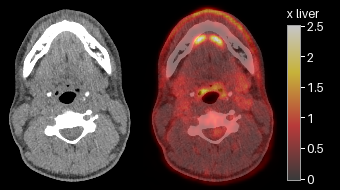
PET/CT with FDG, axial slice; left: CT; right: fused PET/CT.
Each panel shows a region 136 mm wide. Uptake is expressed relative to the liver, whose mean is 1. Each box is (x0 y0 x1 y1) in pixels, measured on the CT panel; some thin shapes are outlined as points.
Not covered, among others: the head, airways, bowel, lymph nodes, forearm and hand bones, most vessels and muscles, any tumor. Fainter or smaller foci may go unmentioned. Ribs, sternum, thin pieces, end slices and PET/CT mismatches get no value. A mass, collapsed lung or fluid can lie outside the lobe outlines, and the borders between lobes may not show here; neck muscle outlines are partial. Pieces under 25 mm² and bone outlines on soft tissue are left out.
Level of the middle cervical spine.
[{"structure": "cervical vertebra", "location": "(45 110 96 142)", "uptake": "about 0.8 x liver"}]
There is a focus of increased uptake at the level of the middle of the neck, over 4 cm in front of the spine (peak above the display maximum of 2.5 x liver), at (51 35 62 43). There is a focus of increased uptake at the level of the middle of the neck, over 4 cm in front of the spine, near the midline (peak above the display maximum of 2.5 x liver), at (67 36 78 44). There is a focus of increased uptake at the level of the middle of the neck, near the midline, in front of the spine (up to 2.0 x liver), at (57 89 66 94). There is a focus of increased uptake at the level of the middle of the neck, over 4 cm in front of the spine, near the midline (up to 1.7 x liver), at (58 9 93 23).